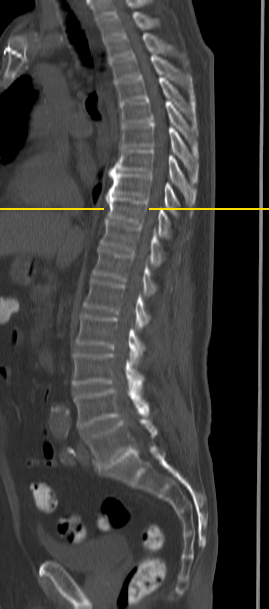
Sagittal CT along the spine; the yellow line, broken over the vertebra, marks the level of the next picture.
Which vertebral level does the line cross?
The line runs through the body of T10.
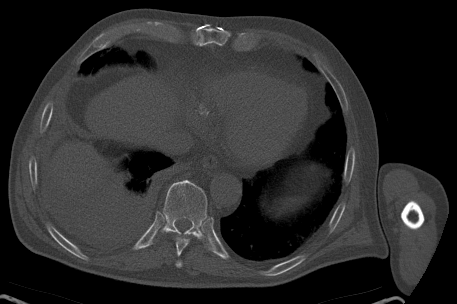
Transverse CT slice, bone window.
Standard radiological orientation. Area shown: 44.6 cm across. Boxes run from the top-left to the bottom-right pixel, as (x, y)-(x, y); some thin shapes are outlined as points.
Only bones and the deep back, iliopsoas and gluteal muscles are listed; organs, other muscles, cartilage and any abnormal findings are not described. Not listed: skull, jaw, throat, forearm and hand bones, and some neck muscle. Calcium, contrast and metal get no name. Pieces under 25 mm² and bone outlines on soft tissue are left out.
Structures:
- Part of T9: (175, 237)-(189, 255)
- T10 vertebra: (163, 180)-(206, 238)
- Left 6th rib: outline (320, 66) (330, 72) (339, 83) (345, 94) (348, 110) (343, 110) (341, 107) (334, 88)
- Left 7th rib: (344, 148)-(354, 184)
- Left 8th rib: (329, 205)-(343, 233)
- Left 9th rib: outline (298, 256) (303, 256) (302, 261) (277, 275) (263, 275) (260, 273)
- Left 10th rib: outline (208, 218) (211, 220) (216, 237) (228, 255) (227, 258) (213, 251) (212, 243) (202, 228)
- Right 6th rib: (77, 38)-(101, 62)
- Right 7th rib: (40, 103)-(52, 131)
- Right 8th rib: (29, 159)-(37, 190)
- Right 9th rib: outline (47, 225) (52, 226) (64, 239) (77, 246) (88, 259) (73, 255) (71, 251) (63, 247) (53, 238)
- Right 10th rib: outline (158, 213) (162, 215) (163, 220) (149, 245) (133, 249) (138, 240) (153, 224)
- Sternum: (194, 26)-(227, 45)
- Left humerus: (401, 200)-(424, 230)
- Left deep back muscles: (184, 245)-(234, 273)
- Right deep back muscles: (127, 240)-(174, 265)